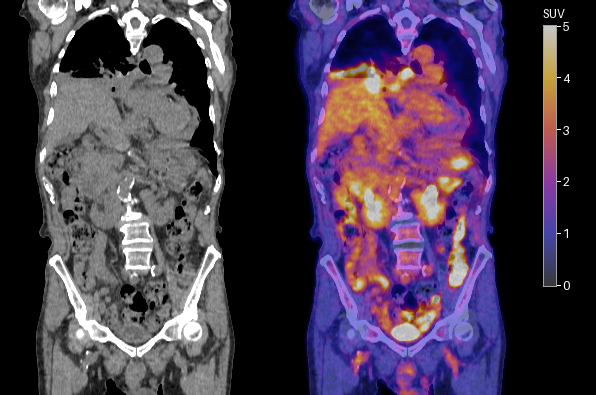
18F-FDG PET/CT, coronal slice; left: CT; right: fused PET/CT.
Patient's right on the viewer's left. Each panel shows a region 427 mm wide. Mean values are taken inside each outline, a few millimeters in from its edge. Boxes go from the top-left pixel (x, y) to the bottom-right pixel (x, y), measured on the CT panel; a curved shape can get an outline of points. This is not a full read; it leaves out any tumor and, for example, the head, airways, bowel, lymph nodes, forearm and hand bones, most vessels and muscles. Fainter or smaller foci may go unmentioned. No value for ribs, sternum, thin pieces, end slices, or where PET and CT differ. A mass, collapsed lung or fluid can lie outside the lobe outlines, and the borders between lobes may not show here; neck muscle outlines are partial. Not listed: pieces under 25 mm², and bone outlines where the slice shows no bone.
The plane lies in the middle of the trunk.
| Structure | Location | Uptake |
|---|---|---|
| bladder | (115, 323) to (151, 341) | peak above the display maximum of SUV 5 |
| gallbladder | (57, 133) to (78, 145) | mean SUV 2.0, below the liver |
| left kidney | (159, 198) to (173, 218) | above the display maximum of SUV 5 |
| right kidney | (90, 205) to (102, 220) | mean SUV 4.1, above the liver |
| liver | (46, 81) to (130, 153) and (157, 140) to (179, 146) | mean SUV 3.4 |
| lower lobe of the left lung | (190, 121) to (216, 175) | mean SUV 1.1, well below the liver |
| upper lobe of the left lung | (144, 18) to (212, 127) | mean SUV 0.9, well below the liver |
| upper lobe of the right lung | (59, 16) to (130, 71) | mean SUV 0.7, well below the liver |
| pancreas | (84, 149) to (118, 178) and (173, 177) to (183, 190) | mean SUV 2.7 outside the focus, below the liver |
| spleen | (196, 169) to (207, 182) | - |
| stomach with its contents | (149, 146) to (195, 178) | mean SUV 2.9; within 1 cm of its outline or inside it: peak above the display maximum of SUV 5 |
| heart muscle | outline (171, 102) (182, 102) (187, 105) (190, 112) (190, 120) (184, 131) (178, 134) (163, 134) (153, 125) (154, 121) (167, 130) (175, 130) (183, 122) (182, 112) (178, 108) (170, 106) | mean SUV 1.7, below the liver |
| left atrium | (125, 88) to (167, 120) | mean SUV 3.0, similar to the liver |
| right atrium | (127, 114) to (141, 125) | - |
| left ventricle | (156, 105) to (182, 129) | mean SUV 2.8, below the liver |
| aorta | (117, 176) to (133, 201) and (144, 46) to (162, 60) | mean SUV 3.0, similar to the liver |
| left iliac artery | (151, 265) to (160, 275) | - |
| left external iliac artery | (166, 304) to (170, 308) | - |
| right iliac artery | (130, 274) to (136, 282) and (99, 288) to (107, 296) | - |
| left external iliac or femoral vein | (164, 309) to (168, 317) | - |
| left iliac vein | (139, 272) to (143, 273) | - |
| right external iliac vein | (99, 302) to (104, 313) | - |
| right iliac vein | (121, 269) to (128, 275) | - |
| IVC | (110, 190) to (121, 220) and (125, 118) to (134, 127) | mean SUV 3.3, similar to the liver |
| portal or splenic vein | outline (91, 125) (100, 126) (101, 131) (107, 135) (107, 138) (111, 144) (110, 146) (105, 145) (98, 138) (98, 135) | mean SUV 2.8, below the liver |
| pulmonary artery | (153, 67) to (168, 80) and (115, 77) to (130, 83) | mean SUV 3.2, similar to the liver |
| left paraspinal muscles | (139, 0) to (152, 13) | mean SUV 1.6 |
| right paraspinal muscles | (112, 0) to (129, 11) | mean SUV 1.3 |
| left gluteus medius | (208, 263) to (224, 322) | mean SUV 1.1 |
| right gluteus medius | (45, 283) to (57, 320) | mean SUV 1.0 |
| left gluteus minimus | (200, 279) to (215, 326) | mean SUV 1.2 |
| right gluteus minimus | (56, 276) to (67, 319) | mean SUV 1.1 |
| left iliopsoas muscle | (167, 270) to (198, 313) and (187, 344) to (200, 355) | mean SUV 1.2 |
| left psoas muscle | (156, 246) to (162, 264) | - |
| right iliopsoas muscle | (77, 290) to (97, 319) and (69, 341) to (84, 352) | mean SUV 1.3 |
| left iliac bone, acetabulum and superior pubic ramus | outline (209, 246) (213, 246) (220, 257) (215, 260) (202, 281) (195, 305) (195, 317) (185, 321) (180, 330) (179, 338) (175, 340) (159, 338) (146, 352) (137, 355) (137, 348) (155, 337) (167, 321) (172, 320) (184, 310) (186, 300) (200, 273) | mean SUV 1.4 |
| right pelvic bone | outline (54, 255) (59, 256) (70, 282) (85, 307) (85, 320) (96, 321) (101, 327) (107, 328) (119, 341) (133, 348) (134, 355) (128, 354) (113, 341) (100, 341) (91, 338) (87, 328) (80, 324) (75, 315) (75, 309) (68, 297) (64, 281) (49, 262) | mean SUV 1.5 |
| left clavicle | (188, 0) to (204, 6) | - |
| right clavicle | (80, 0) to (89, 8) | - |
| left femur | (183, 321) to (201, 341) | mean SUV 0.8 |
| right femur | (76, 328) to (84, 338) | - |
| right humerus | (38, 0) to (66, 18) | mean SUV 0.4 |
| left scapula | outline (191, 7) (197, 14) (201, 14) (203, 18) (208, 19) (210, 23) (211, 38) (218, 47) (223, 63) (223, 71) (221, 73) (214, 62) (207, 33) (189, 15) and (213, 0) to (225, 11) | mean SUV 1.0 |
| right scapula | (51, 14) to (65, 24) and (75, 0) to (81, 10) | - |
| vertebrae (parts of 7 levels) | (131, 0) to (137, 8) and (111, 5) to (118, 13) and (122, 9) to (144, 18) and (123, 18) to (147, 36) and (127, 37) to (142, 52) and (122, 207) to (139, 220) and (120, 223) to (151, 243) and (123, 249) to (151, 268) | mean SUV 2.2 |
| right ribs | (88, 9) to (107, 18) and (118, 19) to (122, 25) and (66, 32) to (74, 41) and (59, 49) to (63, 57) and (53, 65) to (58, 73) and (51, 83) to (55, 97) and (47, 109) to (52, 124) and (40, 149) to (44, 161) and (42, 177) to (50, 190) and (50, 197) to (53, 203) | - |
| left ribs | (152, 14) to (162, 22) and (178, 19) to (190, 29) and (197, 39) to (203, 48) and (205, 58) to (210, 67) and (207, 77) to (212, 90) and (209, 107) to (213, 122) and (213, 142) to (218, 153) and (214, 176) to (220, 190) and (205, 207) to (209, 213) | - |
On PET there is increased uptake at (150, 186) to (166, 217), in or next to the left kidney (peak above the display maximum of SUV 5). Increased uptake in or close to the right kidney lies at (93, 191) to (108, 218); peak above the display maximum of SUV 5.
A focus of increased uptake lies in the chest, right of the midline, next to the liver, at (94, 67) to (107, 92); peak above the display maximum of SUV 5. A focus of increased uptake lies in the chest, near the midline, at (131, 68) to (140, 78); peak above the display maximum of SUV 5. There is a focus of increased uptake in the right lung field, in or next to the upper lobe of the right lung (peak above the display maximum of SUV 5), at (79, 65) to (94, 73). There is a focus of increased uptake in the chest, right of the midline, next to the upper lobe of the right lung (peak above the display maximum of SUV 5), at (64, 72) to (75, 76). There is a focus of increased uptake over the pancreas (peak above the display maximum of SUV 5), at (171, 179) to (175, 182).
There is also increased uptake at (178, 262) to (196, 285), (183, 221) to (192, 240), (154, 314) to (162, 322), (162, 297) to (167, 303) and (110, 279) to (115, 285) (highest among them: peak above the display maximum of SUV 5), outside the named organs.